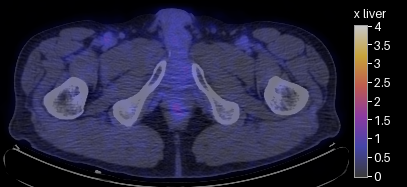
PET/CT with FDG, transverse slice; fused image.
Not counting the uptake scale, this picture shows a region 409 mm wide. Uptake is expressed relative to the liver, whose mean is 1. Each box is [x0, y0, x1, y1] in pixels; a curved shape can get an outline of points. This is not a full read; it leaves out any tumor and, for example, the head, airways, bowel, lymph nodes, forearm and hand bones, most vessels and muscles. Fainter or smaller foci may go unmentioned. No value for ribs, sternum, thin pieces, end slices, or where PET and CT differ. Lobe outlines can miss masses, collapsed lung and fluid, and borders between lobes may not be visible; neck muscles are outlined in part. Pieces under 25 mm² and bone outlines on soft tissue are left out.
The slice passes through the pelvis.
| Structure | Location | Uptake |
|---|---|---|
| left gluteus maximus | [195, 119, 313, 163] | about 0.3 x liver |
| right gluteus maximus | [40, 120, 161, 165] | about 0.3 x liver |
| left iliopsoas muscle | [257, 53, 278, 77] | about 0.3 x liver |
| right iliopsoas muscle | [70, 49, 96, 75] | about 0.4 x liver |
| left ischiopubic ramus and ischium | outline 193,63 201,69 205,81 219,97 238,106 238,117 234,122 222,124 215,118 210,103 193,77 | about 0.3 x liver |
| right ischiopubic ramus and ischium | outline 161,61 165,62 165,69 159,82 145,97 131,125 122,124 114,116 114,104 137,94 | about 0.3 x liver |
| left femur | [264, 76, 309, 115] | about 0.2 x liver |
| right femur | [43, 77, 87, 119] | about 0.3 x liver |